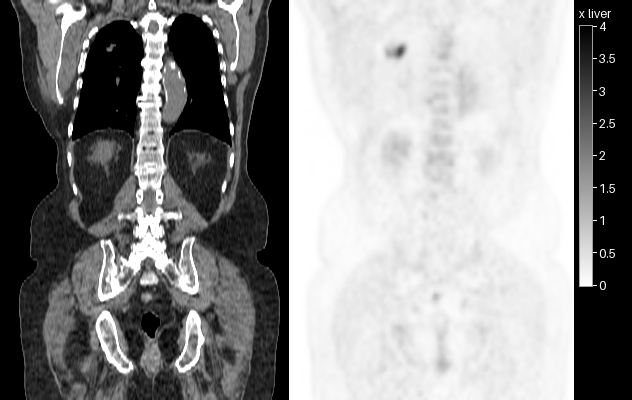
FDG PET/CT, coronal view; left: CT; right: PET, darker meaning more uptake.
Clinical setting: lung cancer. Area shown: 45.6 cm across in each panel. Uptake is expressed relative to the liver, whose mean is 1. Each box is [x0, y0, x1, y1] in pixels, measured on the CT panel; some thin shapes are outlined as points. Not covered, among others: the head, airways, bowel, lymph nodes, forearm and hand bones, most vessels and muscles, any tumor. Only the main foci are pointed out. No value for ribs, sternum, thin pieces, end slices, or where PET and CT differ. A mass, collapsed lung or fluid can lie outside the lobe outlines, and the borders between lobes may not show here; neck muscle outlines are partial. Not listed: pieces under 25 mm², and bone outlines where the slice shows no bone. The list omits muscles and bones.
The plane lies in the back part of the trunk.
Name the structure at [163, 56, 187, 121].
Aorta, mean uptake 0.7 times the liver's.
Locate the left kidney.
At [195, 153, 205, 165].
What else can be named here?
Right upper lobe: [98, 22, 142, 55]; mean uptake 0.2 times the liver's
Right kidney: [89, 141, 114, 161]
Left lower lobe: [171, 47, 231, 143]; mean uptake 0.3 times the liver's
Right lower lobe: [73, 34, 141, 136]; mean uptake 0.3 times the liver's
Left upper lobe: [169, 16, 217, 61]; mean uptake 0.2 times the liver's
Focal uptake in the right lung field, at [100, 44, 115, 58]: peak uptake 2.9 times the liver's mean.